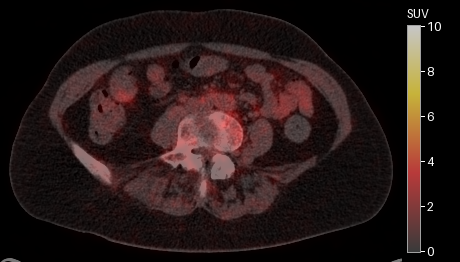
[18F]FDG PET/CT, axial view; PET fused with CT.
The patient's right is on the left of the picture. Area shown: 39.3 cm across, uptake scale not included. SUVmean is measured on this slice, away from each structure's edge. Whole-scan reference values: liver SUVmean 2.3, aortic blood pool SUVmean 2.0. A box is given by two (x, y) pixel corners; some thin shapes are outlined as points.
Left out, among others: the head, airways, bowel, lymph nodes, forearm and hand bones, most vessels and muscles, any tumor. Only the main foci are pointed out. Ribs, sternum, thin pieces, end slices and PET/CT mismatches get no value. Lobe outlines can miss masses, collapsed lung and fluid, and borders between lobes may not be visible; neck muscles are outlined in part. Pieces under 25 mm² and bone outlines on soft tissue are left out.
Lower abdomen, at the iliac crests.
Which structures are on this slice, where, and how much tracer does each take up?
[{"structure": "right common iliac artery", "location": "(202, 94)-(221, 104)"}, {"structure": "right iliac vein", "location": "(188, 102)-(197, 108)"}, {"structure": "left deep back muscles", "location": "(209, 179)-(274, 218)", "uptake": "SUVmean 0.7"}, {"structure": "right deep back muscles", "location": "(128, 172)-(196, 213)", "uptake": "SUVmean 0.7"}, {"structure": "left psoas", "location": "(248, 120)-(271, 158)", "uptake": "SUVmean 1.0"}, {"structure": "right psoas", "location": "(152, 108)-(184, 145)", "uptake": "SUVmean 0.9"}, {"structure": "right ilium", "location": "outline (69, 140) (108, 169) (110, 184) (100, 181) (80, 162) (72, 151)", "uptake": "SUVmean 1.1"}, {"structure": "vertebrae (parts of two levels)", "location": "(211, 112)-(242, 150) and (161, 117)-(206, 168) and (213, 154)-(233, 176) and (186, 160)-(201, 168) and (211, 162)-(225, 178) and (200, 182)-(205, 194)", "uptake": "SUVmean 1.9"}]